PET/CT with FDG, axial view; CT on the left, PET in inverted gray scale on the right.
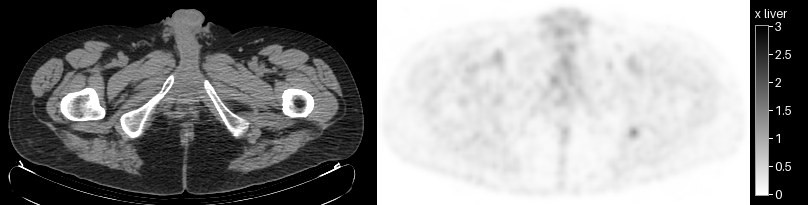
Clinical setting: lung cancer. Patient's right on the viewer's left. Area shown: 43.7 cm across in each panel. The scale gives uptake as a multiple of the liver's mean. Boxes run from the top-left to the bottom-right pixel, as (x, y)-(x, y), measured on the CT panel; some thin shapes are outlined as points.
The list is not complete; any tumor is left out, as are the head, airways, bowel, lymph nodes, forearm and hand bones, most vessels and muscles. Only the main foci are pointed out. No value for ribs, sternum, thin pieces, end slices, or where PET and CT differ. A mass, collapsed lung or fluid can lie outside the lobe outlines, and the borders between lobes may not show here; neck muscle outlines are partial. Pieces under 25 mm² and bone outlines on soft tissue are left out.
The slice passes through the pelvis.
[{"structure": "left gluteus maximus", "location": "(234, 130)-(313, 170)", "uptake": "mean uptake 0.3 times the liver's"}, {"structure": "right gluteus maximus", "location": "(60, 132)-(139, 171)", "uptake": "mean uptake 0.3 times the liver's"}, {"structure": "left iliopsoas", "location": "(276, 83)-(282, 89)"}, {"structure": "right iliopsoas", "location": "(88, 73)-(102, 90)"}, {"structure": "left inferior pubic (ischiopubic) ramus and ischium", "location": "outline (205, 81) (232, 113) (247, 122) (246, 128) (238, 136) (233, 135) (225, 124) (204, 88)", "uptake": "mean uptake 0.1 times the liver's"}, {"structure": "right inferior pubic (ischiopubic) ramus and ischium", "location": "outline (170, 76) (173, 77) (172, 84) (149, 111) (140, 133) (135, 137) (129, 136) (121, 125) (121, 117) (146, 104) (161, 90)", "uptake": "mean uptake 0.2 times the liver's"}, {"structure": "left femur", "location": "(282, 88)-(313, 117)", "uptake": "mean uptake 0.2 times the liver's"}, {"structure": "right femur", "location": "(60, 88)-(104, 121)", "uptake": "mean uptake 0.3 times the liver's"}]